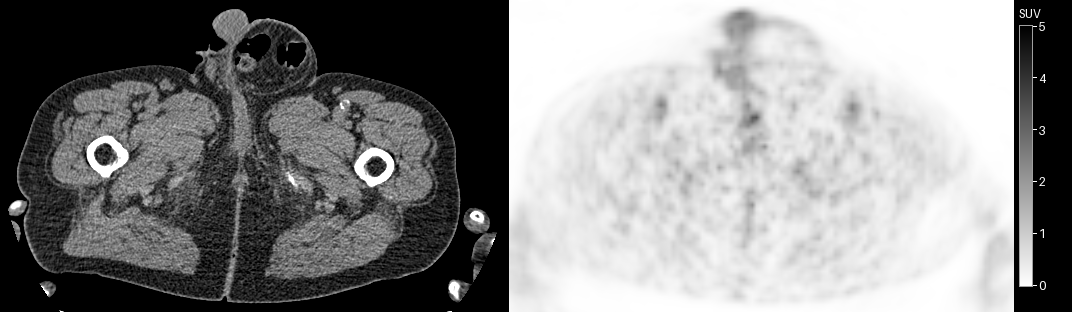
[18F]FDG PET/CT, axial slice; left: CT; right: PET, darker meaning more uptake.
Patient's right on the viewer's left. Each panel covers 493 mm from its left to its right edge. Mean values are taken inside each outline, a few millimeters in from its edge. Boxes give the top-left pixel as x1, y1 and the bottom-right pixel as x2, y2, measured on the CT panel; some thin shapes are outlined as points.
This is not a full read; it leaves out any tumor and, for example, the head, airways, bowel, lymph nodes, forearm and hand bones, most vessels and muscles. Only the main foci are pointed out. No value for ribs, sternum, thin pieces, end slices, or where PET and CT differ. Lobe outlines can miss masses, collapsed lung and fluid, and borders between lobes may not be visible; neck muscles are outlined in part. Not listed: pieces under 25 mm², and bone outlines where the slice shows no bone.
Upper thighs.
| Structure | Location | Uptake |
|---|---|---|
| left gluteus maximus | x1=274 y1=209 x2=394 y2=276 | mean SUV 0.6 |
| right gluteus maximus | x1=77 y1=203 x2=194 y2=269 | mean SUV 0.6 |
| left ischium | x1=288 y1=175 x2=297 y2=185 | - |
| left femur | x1=354 y1=148 x2=393 y2=186 | mean SUV 0.6 |
| right femur | x1=87 y1=135 x2=128 y2=176 | mean SUV 0.5 |